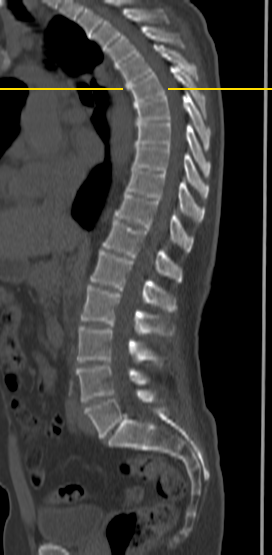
Sagittal CT along the spine; the yellow line, broken over the vertebra, marks the level of the next picture.
The line runs through the body of T6.
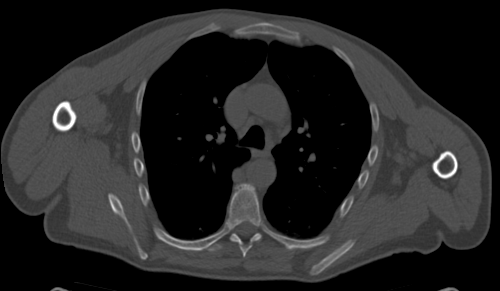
Axial CT, bone window.
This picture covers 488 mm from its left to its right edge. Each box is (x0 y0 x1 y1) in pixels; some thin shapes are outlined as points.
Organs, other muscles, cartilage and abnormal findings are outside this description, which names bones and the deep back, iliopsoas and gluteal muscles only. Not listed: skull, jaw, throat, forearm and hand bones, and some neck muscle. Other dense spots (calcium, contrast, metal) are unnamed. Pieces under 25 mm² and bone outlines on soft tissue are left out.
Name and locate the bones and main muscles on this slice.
On this slice:
- T6: (229 184 260 226) and (240 244 251 256)
- Part of T7: (231 234 240 243) and (251 234 260 240) and (211 244 219 250)
- Left rib 2: (334 47 353 69)
- Left rib 3: (371 104 377 131)
- Left rib 4: (368 146 377 165)
- Left rib 5: (358 170 368 188)
- Left rib 6: (340 197 353 217)
- Left rib 7: outline 262,223 272,232 294,240 328,237 323,242 307,248 298,246 290,249 264,232 260,228
- Right rib 2: (188 26 211 39)
- Right rib 3: (137 81 145 114)
- Right rib 4: (132 132 139 153)
- Right rib 5: (134 158 143 176)
- Right rib 6: (140 184 148 205)
- Right rib 7: outline 226,222 230,231 200,250 186,250 171,245 155,233 155,229 159,229 177,240 196,241 219,232
- Sternum: (237 22 297 38)
- Left humerus: (433 151 457 178)
- Right humerus: (52 101 76 132)
- Left scapula: outline 349,240 352,245 348,250 321,271 312,272 315,265
- Right scapula: outline 110,194 120,201 139,247 146,254 145,258 139,256 127,226 113,212 109,202
- Left paraspinal muscles: (249 243 285 262)
- Right paraspinal muscles: (209 244 239 262)